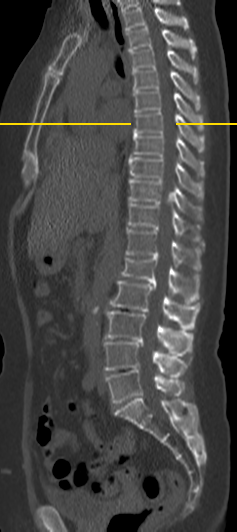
The yellow line on this side view shows where the following axial slice lies.
The line crosses the T7 vertebral body.
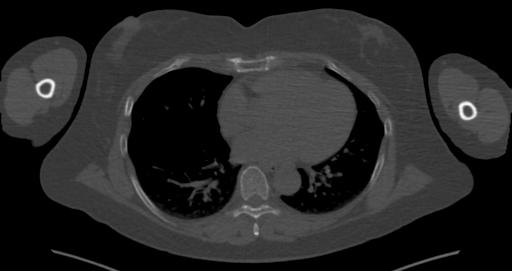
Axial CT, bone window.
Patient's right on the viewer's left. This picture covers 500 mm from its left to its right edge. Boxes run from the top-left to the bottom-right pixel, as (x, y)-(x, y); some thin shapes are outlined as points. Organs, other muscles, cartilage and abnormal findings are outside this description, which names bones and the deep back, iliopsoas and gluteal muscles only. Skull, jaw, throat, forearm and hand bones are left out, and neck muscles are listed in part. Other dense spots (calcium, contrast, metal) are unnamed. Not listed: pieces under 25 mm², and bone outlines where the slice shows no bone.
Labeled structures:
- Part of T6: (254, 222)-(257, 234)
- T7 vertebra: (240, 167)-(268, 200) and (229, 206)-(280, 217)
- Left 4th rib: (329, 62)-(350, 80)
- Left 5th rib: (368, 92)-(379, 104)
- Left 6th rib: (385, 119)-(391, 135)
- Left 7th rib: (371, 155)-(384, 186)
- Right 4th rib: (154, 59)-(180, 77)
- Right 5th rib: (124, 98)-(133, 115)
- Right 6th rib: (120, 135)-(126, 155)
- Right 7th rib: (132, 178)-(170, 221)
- Sternum: (236, 58)-(268, 71)
- Left humerus: (458, 100)-(477, 120)
- Right humerus: (35, 78)-(55, 98)
- Left deep back muscles: (261, 216)-(303, 234)
- Right deep back muscles: (209, 216)-(251, 238)